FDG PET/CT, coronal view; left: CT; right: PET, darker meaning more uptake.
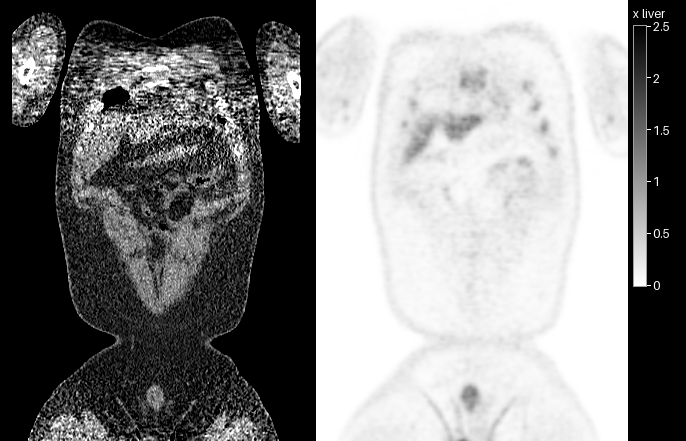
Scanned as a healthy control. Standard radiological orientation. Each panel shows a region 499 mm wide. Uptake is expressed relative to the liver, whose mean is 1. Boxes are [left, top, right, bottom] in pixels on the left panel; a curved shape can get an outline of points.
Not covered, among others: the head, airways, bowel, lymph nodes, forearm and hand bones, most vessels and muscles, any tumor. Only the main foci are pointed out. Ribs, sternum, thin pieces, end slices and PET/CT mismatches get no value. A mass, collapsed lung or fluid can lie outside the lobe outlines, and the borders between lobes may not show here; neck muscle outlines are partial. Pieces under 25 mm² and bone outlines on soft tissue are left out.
The plane lies in the front part of the trunk.
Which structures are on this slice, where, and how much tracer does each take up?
| Structure | Location | Uptake |
|---|---|---|
| liver | [81, 114, 172, 181] | here 0.7 times the whole liver's mean |
| right middle lobe | [103, 89, 128, 110] | - |
| left upper lobe | [218, 116, 224, 124] | - |
| right ventricle | [177, 92, 189, 112] | - |
| left humerus | [287, 70, 299, 97] | mean uptake 0.3 times the liver's |
| right humerus | [18, 59, 34, 84] | mean uptake 0.2 times the liver's |
| sternum | [141, 63, 169, 87] | - |
| left ribs | [216, 98, 224, 107] and [226, 120, 232, 129] | - |